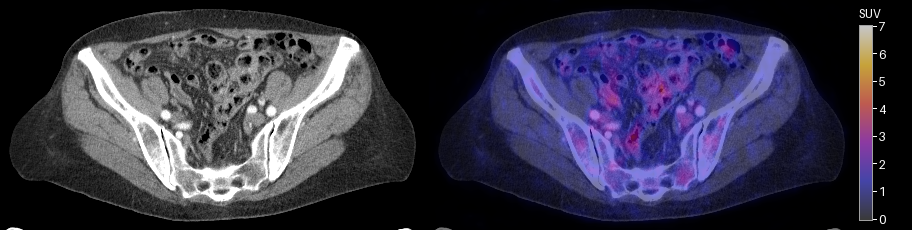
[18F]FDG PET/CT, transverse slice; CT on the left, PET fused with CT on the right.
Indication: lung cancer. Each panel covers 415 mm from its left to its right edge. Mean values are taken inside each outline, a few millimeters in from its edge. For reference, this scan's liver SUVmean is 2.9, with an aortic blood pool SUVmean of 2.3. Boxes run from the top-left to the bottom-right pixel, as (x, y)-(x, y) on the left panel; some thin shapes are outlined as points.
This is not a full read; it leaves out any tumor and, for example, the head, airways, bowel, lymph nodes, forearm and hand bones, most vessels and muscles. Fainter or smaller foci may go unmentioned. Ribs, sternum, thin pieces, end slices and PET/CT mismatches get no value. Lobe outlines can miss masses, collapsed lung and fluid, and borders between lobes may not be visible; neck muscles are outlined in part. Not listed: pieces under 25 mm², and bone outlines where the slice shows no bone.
Pelvic level.
[{"structure": "left iliac artery", "location": "(267, 105)-(275, 115)"}, {"structure": "right iliac artery", "location": "(160, 110)-(170, 118)"}, {"structure": "left iliac vein", "location": "(250, 112)-(266, 124)"}, {"structure": "right iliac vein", "location": "(171, 112)-(183, 121)"}, {"structure": "left gluteus maximus", "location": "outline (333, 139) (343, 142) (343, 151) (333, 160) (290, 188) (271, 192) (296, 159)", "uptake": "SUVmean about 0.6"}, {"structure": "right gluteus maximus", "location": "outline (82, 135) (101, 139) (132, 156) (175, 193) (178, 201) (153, 194) (91, 157) (79, 144)", "uptake": "SUVmean about 0.6"}, {"structure": "left gluteus medius", "location": "outline (359, 70) (366, 72) (369, 81) (369, 95) (360, 115) (346, 128) (331, 132) (300, 152) (294, 151) (302, 127) (319, 110) (340, 98)", "uptake": "SUVmean about 0.8"}, {"structure": "right gluteus medius", "location": "outline (68, 82) (78, 84) (96, 109) (126, 130) (138, 144) (139, 152) (123, 148) (104, 135) (73, 126) (63, 112) (62, 93)", "uptake": "SUVmean about 0.8"}, {"structure": "left gluteus minimus", "location": "(331, 85)-(340, 95)"}, {"structure": "right gluteus minimus", "location": "outline (80, 67) (86, 69) (102, 97) (126, 119) (129, 126) (120, 123) (93, 100) (80, 78)", "uptake": "SUVmean about 0.8"}, {"structure": "left iliopsoas", "location": "(265, 55)-(333, 109)", "uptake": "SUVmean about 0.9"}, {"structure": "right iliopsoas", "location": "(107, 65)-(166, 117)", "uptake": "SUVmean about 0.9"}, {"structure": "left ilium", "location": "outline (342, 36) (355, 41) (358, 51) (347, 61) (340, 84) (304, 113) (286, 166) (270, 180) (271, 122) (280, 113) (300, 104) (325, 80)", "uptake": "SUVmean about 1.5"}, {"structure": "right ilium", "location": "outline (88, 47) (119, 94) (158, 125) (169, 161) (169, 186) (160, 180) (145, 158) (133, 125) (103, 97) (90, 69) (80, 60) (80, 50)", "uptake": "SUVmean about 1.6"}, {"structure": "sacrum", "location": "(164, 125)-(270, 201)", "uptake": "SUVmean about 1.7"}]